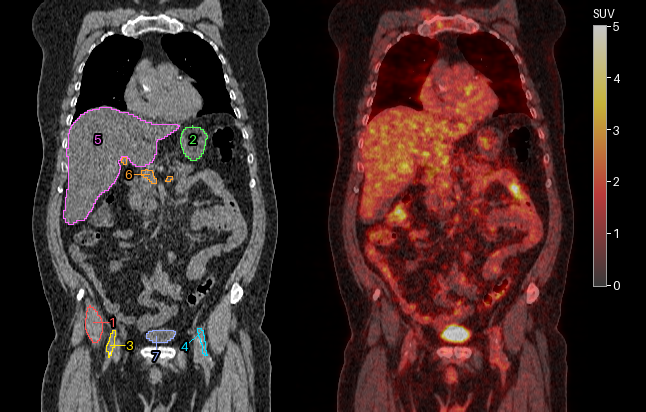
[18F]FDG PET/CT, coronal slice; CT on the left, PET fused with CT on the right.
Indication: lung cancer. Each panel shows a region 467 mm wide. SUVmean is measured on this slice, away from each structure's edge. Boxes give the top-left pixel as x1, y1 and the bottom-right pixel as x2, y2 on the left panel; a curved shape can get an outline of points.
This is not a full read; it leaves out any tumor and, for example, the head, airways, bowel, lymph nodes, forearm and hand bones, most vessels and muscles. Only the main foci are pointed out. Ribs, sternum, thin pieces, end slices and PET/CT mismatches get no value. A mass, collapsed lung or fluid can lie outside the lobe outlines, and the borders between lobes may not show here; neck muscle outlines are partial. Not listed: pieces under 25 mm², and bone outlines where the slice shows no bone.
The plane lies in the middle of the trunk.
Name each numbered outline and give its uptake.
1: right iliopsoas, SUVmean about 0.6
2: stomach, SUVmean about 1.4
3: right external iliac or femoral artery
4: left external iliac or femoral artery
5: liver, SUVmean about 2.3
6: portal and splenic vein, SUVmean about 1.9
7: urinary bladder, peak over SUV 5, where the scale ends
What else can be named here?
Left lower lobe: x1=232 y1=112 x2=234 y2=115
Right middle lobe: x1=74 y1=82 x2=125 y2=117; SUVmean about 0.6
Left upper lobe: x1=161 y1=34 x2=232 y2=115; SUVmean about 0.6
Right upper lobe: x1=80 y1=36 x2=142 y2=91; SUVmean about 0.7
Pancreas: x1=129 y1=176 x2=156 y2=214 and x1=169 y1=161 x2=192 y2=177; SUVmean about 1.6
Myocardium: outline 180,79 187,79 197,88 201,96 201,108 194,117 187,121 168,121 160,115 157,108 158,103 173,116 184,116 195,106 196,99 187,87 179,87 172,95 165,93 167,86 171,82 179,81; SUVmean about 2.0
Right atrium: x1=122 y1=75 x2=154 y2=117; SUVmean about 1.9
Left ventricle: x1=158 y1=88 x2=195 y2=115; SUVmean about 2.0
Right ventricle: x1=149 y1=103 x2=159 y2=115
Aorta: x1=136 y1=60 x2=158 y2=96; SUVmean about 1.3
Left external iliac or femoral vein: x1=193 y1=335 x2=201 y2=359; SUVmean about 1.4
Right femoral vein: x1=112 y1=341 x2=119 y2=357
Main pulmonary artery: x1=157 y1=64 x2=176 y2=87; SUVmean about 1.4
Left iliopsoas: x1=208 y1=292 x2=231 y2=351; SUVmean about 0.7
Left ilium: x1=230 y1=283 x2=242 y2=302; SUVmean about 1.5
Left pubic bone near the pubic tubercle: x1=158 y1=346 x2=175 y2=359; SUVmean about 1.5
Right pubic bone near the pubic tubercle: x1=141 y1=346 x2=154 y2=357; SUVmean about 1.9
Right ilium: x1=77 y1=288 x2=83 y2=299
Sternum: x1=129 y1=15 x2=171 y2=35
Right ribs: x1=102 y1=32 x2=110 y2=40 and x1=90 y1=45 x2=93 y2=53 and x1=80 y1=64 x2=83 y2=72 and x1=76 y1=82 x2=79 y2=89 and x1=72 y1=97 x2=75 y2=106 and x1=67 y1=116 x2=71 y2=124 and x1=63 y1=139 x2=65 y2=147 and x1=62 y1=161 x2=67 y2=169
Left ribs: x1=194 y1=32 x2=201 y2=36 and x1=212 y1=43 x2=215 y2=50 and x1=219 y1=54 x2=223 y2=63 and x1=224 y1=75 x2=227 y2=83 and x1=230 y1=92 x2=233 y2=100 and x1=233 y1=109 x2=239 y2=117 and x1=242 y1=129 x2=246 y2=138 and x1=247 y1=154 x2=251 y2=162 and x1=249 y1=180 x2=253 y2=186
There is increased uptake outside the named organs at x1=215 y1=185 x2=221 y2=194 (peak over SUV 5, where the scale ends). Uptake is also increased at x1=99 y1=210 x2=104 y2=212 (peak SUV 4.8 in this picture).